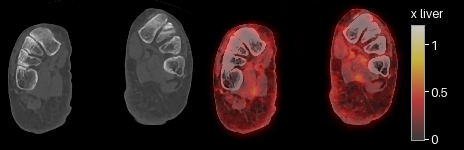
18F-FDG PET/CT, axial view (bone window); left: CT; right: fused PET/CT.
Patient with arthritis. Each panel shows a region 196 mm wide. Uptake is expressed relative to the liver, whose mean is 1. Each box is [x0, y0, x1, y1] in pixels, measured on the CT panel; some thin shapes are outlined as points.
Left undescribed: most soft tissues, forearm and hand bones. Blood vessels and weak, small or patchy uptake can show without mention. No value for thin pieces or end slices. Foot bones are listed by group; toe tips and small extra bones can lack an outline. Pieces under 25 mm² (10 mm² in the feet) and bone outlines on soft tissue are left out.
Ankle or foot level.
Anatomy and uptake:
- Left tarsal bones: [140, 13, 185, 75]; about 0.1 x liver
- Right tarsal bones: [15, 27, 60, 91]; about 0.1 x liver